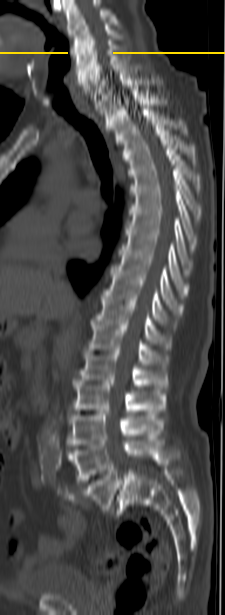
Sagittal CT along the spine; the yellow line, broken over the vertebra, marks the level of the next picture.
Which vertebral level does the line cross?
Level: C4.
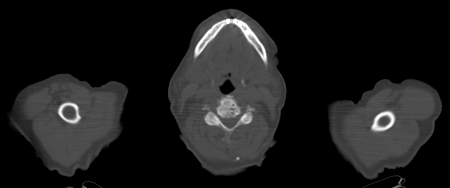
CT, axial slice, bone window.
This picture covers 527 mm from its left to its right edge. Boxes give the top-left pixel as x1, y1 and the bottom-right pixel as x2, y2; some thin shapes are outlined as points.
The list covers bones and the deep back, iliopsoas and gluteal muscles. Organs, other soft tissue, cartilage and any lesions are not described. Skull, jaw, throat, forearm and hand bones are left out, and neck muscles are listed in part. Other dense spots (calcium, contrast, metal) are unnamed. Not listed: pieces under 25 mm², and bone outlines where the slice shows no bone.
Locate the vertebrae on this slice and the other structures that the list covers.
| Structure | Location |
|---|---|
| C4 vertebra | x1=217 y1=97 x2=239 y2=117 and x1=237 y1=117 x2=251 y2=125 and x1=247 y1=106 x2=253 y2=110 |
| part of C5 | outline 208,112 213,113 228,129 233,128 244,114 250,113 251,116 241,119 234,128 226,130 220,125 208,124 205,121 205,116 |
| left humerus | x1=371 y1=110 x2=395 y2=132 |
| right humerus | x1=58 y1=102 x2=80 y2=124 |